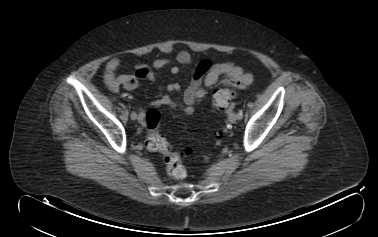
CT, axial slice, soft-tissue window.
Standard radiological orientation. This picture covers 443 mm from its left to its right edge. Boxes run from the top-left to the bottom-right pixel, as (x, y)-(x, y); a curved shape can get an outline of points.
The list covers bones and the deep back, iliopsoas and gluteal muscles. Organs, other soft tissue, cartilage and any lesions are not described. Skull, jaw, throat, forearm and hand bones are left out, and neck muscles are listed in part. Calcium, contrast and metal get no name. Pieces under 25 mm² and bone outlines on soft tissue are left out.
The slice passes through the pelvis.
The left ilium is at (244, 87)-(284, 151). Right ilium at outline (69, 76) (73, 76) (120, 123) (125, 136) (122, 152) (111, 145) (105, 134) (88, 116) (77, 91) (66, 80). The sacrum is at (149, 183)-(218, 202). Left gluteus maximus at (218, 140)-(308, 199). The right gluteus maximus is at (63, 138)-(150, 201). The left gluteus medius is at outline (306, 91) (312, 93) (317, 104) (317, 128) (305, 140) (257, 155) (298, 116) (302, 94). Right gluteus medius: outline (57, 95) (64, 96) (76, 121) (109, 150) (113, 157) (91, 146) (81, 136) (62, 136) (55, 131) (52, 106). Left gluteus minimus: outline (295, 89) (302, 93) (293, 114) (266, 139) (284, 110) (288, 93). The right gluteus minimus is at outline (67, 87) (73, 90) (84, 111) (101, 131) (104, 140) (78, 117) (66, 95). Left iliopsoas at outline (283, 75) (287, 80) (260, 108) (249, 114) (249, 104) (273, 80). Right iliopsoas: outline (88, 85) (113, 103) (123, 106) (127, 112) (126, 117) (121, 121) (102, 106) (94, 98).